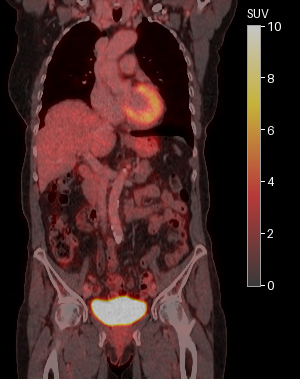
PET/CT with FDG, coronal slice; fused image.
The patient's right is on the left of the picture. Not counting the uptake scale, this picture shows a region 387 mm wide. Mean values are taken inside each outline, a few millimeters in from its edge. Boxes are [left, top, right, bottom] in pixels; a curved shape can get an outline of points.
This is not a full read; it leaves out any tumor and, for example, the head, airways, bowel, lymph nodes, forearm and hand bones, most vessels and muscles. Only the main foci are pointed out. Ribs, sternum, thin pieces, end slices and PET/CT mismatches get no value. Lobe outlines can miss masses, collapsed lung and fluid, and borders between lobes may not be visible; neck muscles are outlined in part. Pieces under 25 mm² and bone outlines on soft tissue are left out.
The plane lies in the middle of the trunk.
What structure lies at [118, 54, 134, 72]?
Pulmonary artery, mean SUV 2.1, below the liver.
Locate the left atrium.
At [132, 88, 136, 93].
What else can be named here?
Right common iliac artery: [116, 238, 119, 243]
Left lobe of the thyroid: [121, 0, 131, 22]; mean SUV 1.7, below the liver
Left ribs: [148, 17, 157, 22] and [170, 30, 176, 37] and [179, 43, 184, 52] and [185, 56, 189, 65] and [187, 71, 190, 80] and [189, 86, 193, 95] and [189, 103, 193, 113] and [191, 122, 195, 134] and [193, 148, 195, 155] and [193, 169, 195, 177]
Right ischiopubic ramus: [99, 332, 104, 346]
Heart muscle: outline 141,84 155,86 164,103 164,112 159,121 150,128 130,127 125,115 124,107 126,105 132,120 138,124 146,124 153,119 157,112 157,99 150,89 139,87; mean SUV 3.0, above the liver
Right femur: [55, 304, 79, 329] and [43, 343, 58, 378]; mean SUV 0.7
Pancreas: [82, 171, 98, 200] and [135, 161, 152, 181]; mean SUV 1.8, below the liver
Right iliac vein: [83, 289, 90, 297]
Left femur: [158, 300, 196, 378]; mean SUV 0.7
Left iliopsoas muscle: outline 148,253 152,255 161,272 178,265 190,253 192,254 188,264 178,275 162,290 157,290 151,266 147,260; mean SUV 0.9
Right iliac bone and acetabulum: outline 37,248 42,248 47,262 58,274 58,277 83,300 87,310 86,320 83,320 82,311 76,309 73,305 60,305 57,289 50,279 45,266 34,256 34,251; mean SUV 1.1
Left ventricle: [124, 88, 157, 123]; mean SUV 3.8, above the liver
Stomach with its contents: [124, 137, 156, 157]; mean SUV 3.0, above the liver
Right ribs: [78, 17, 89, 22] and [63, 28, 68, 33] and [53, 41, 58, 48] and [45, 56, 50, 65] and [41, 75, 45, 82] and [38, 92, 42, 98] and [36, 105, 40, 113] and [33, 124, 38, 134] and [33, 146, 35, 155] and [33, 173, 36, 179]
Right atrium: [90, 83, 122, 121]; mean SUV 2.0, below the liver
Left iliac bone and acetabulum: outline 196,244 201,244 205,252 196,258 190,266 187,277 181,287 181,294 179,295 181,296 181,301 172,301 170,299 163,303 162,307 160,309 158,307 155,311 156,318 154,320 151,314 151,306 156,296 175,280 189,264 196,249; mean SUV 1.1
Left ischiopubic ramus: [132, 330, 140, 344]
Liver: [37, 101, 115, 190]; mean SUV 2.5
Portal or splenic vein: [79, 152, 101, 170] and [135, 165, 138, 172]; mean SUV 2.0, below the liver
Lower lobe of the right lung: outline 45,79 58,79 65,83 75,84 87,92 89,104 83,98 62,98 44,111 40,127 39,113 43,104 41,96 43,95; mean SUV 0.5, well below the liver
Spleen: [173, 144, 181, 155]
Upper lobe of the right lung: [48, 21, 104, 72]; mean SUV 0.5, well below the liver
Bladder: [91, 298, 145, 324]; peak above the display maximum of SUV 10
Left external iliac vein: [149, 287, 155, 295]
Left gluteus medius: [194, 259, 209, 305]; mean SUV 0.8
Left humerus: [198, 0, 208, 10]
Right lobe of the thyroid: [103, 0, 111, 18]; mean SUV 2.1, below the liver
Left gluteus minimus: [185, 266, 195, 307]; mean SUV 0.8
Middle lobe of the right lung: [46, 69, 93, 93]; mean SUV 0.7, well below the liver
Right iliopsoas muscle: [51, 261, 87, 294] and [60, 336, 64, 340]; mean SUV 0.9
Right clavicle: [77, 0, 85, 5]
Left clavicle: [152, 4, 160, 10]
Left iliac artery: [151, 281, 154, 288]
Right gluteus minimus: [40, 263, 53, 312]; mean SUV 1.0
Right gluteus medius: [29, 270, 42, 309]; mean SUV 0.9
Upper lobe of the left lung: [135, 19, 187, 102]; mean SUV 0.5, well below the liver
IVC: [97, 167, 110, 234] and [104, 122, 111, 128]
Lower lobe of the left lung: outline 182,94 188,94 187,104 190,113 192,147 182,136 177,136 176,134 174,136 166,136 165,134 133,136 130,134 132,131 148,131 149,129 158,128 163,123 163,118 167,112 166,103; mean SUV 0.5, well below the liver
Right iliac artery: [83, 281, 87, 288]
Aorta: [104, 30, 136, 95] and [108, 169, 127, 234]; mean SUV 2.1, below the liver